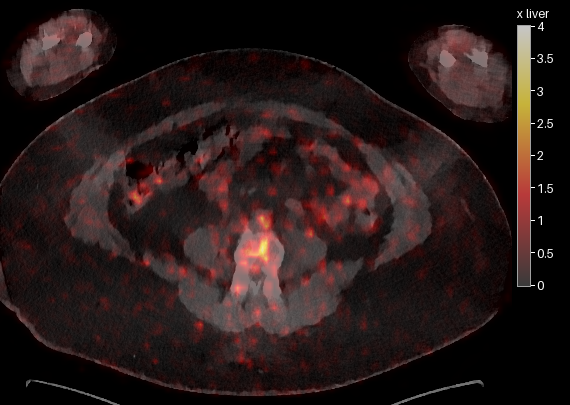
PET/CT with FDG, axial view; fused image.
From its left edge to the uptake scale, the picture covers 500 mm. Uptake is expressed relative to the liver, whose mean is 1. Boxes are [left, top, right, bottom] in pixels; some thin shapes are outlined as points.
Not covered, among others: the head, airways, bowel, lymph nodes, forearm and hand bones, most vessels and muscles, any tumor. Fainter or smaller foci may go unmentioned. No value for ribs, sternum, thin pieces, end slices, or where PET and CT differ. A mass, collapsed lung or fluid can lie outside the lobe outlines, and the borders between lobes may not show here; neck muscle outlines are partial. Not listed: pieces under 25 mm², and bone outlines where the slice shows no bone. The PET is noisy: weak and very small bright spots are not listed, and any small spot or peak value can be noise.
Abdomen.
| Structure | Location | Uptake |
|---|---|---|
| aorta | [255, 217, 263, 226] | - |
| IVC | [232, 220, 241, 230] | - |
| left paraspinal muscles | [264, 280, 334, 331] | about 0.2 x liver |
| right paraspinal muscles | [181, 283, 251, 330] | about 0.2 x liver |
| left psoas muscle | [283, 229, 323, 273] | about 0.2 x liver |
| right psoas muscle | [186, 226, 230, 271] | about 0.3 x liver |
| vertebrae (parts of two levels) | [230, 231, 283, 296] and [239, 282, 246, 293] and [264, 282, 271, 293] and [250, 282, 260, 292] | about 1.3 x liver |